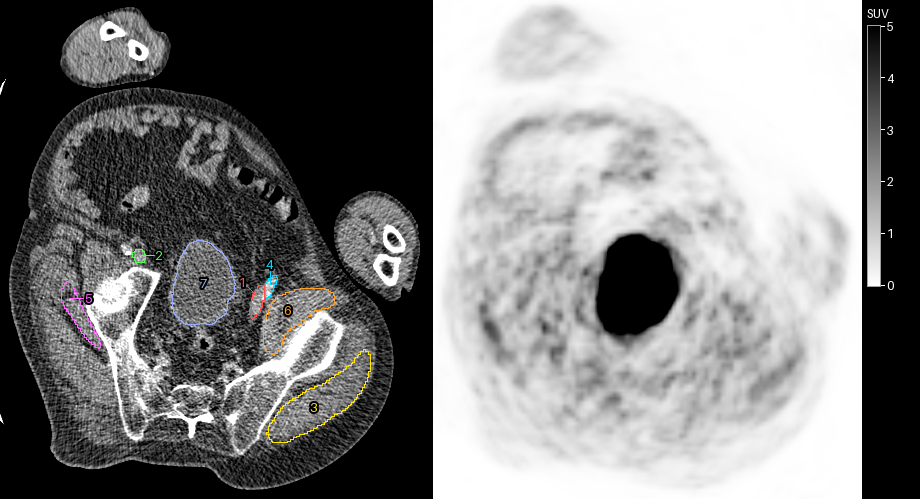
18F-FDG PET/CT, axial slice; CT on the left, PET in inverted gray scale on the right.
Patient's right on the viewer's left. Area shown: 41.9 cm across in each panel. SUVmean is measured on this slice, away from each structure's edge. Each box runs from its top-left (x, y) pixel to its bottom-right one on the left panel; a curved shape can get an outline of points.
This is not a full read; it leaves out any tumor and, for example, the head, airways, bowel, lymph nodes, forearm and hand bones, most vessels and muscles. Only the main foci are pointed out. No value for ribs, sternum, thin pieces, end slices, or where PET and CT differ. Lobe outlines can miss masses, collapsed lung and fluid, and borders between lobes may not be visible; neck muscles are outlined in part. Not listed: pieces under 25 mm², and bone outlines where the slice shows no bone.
The slice passes through the pelvis.
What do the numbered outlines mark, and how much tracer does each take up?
1: left iliac vein
2: right iliac vein
3: left gluteus medius, mean SUV 1.3
4: left iliac artery
5: right gluteus minimus, mean SUV 1.2
6: left iliopsoas muscle, mean SUV 1.5
7: bladder, peak above the display maximum of SUV 5
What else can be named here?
Right iliac artery: (121, 243) to (131, 254)
Left paraspinal muscles: (198, 426) to (225, 451); mean SUV 0.6
Right paraspinal muscles: (151, 420) to (184, 442); mean SUV 0.9
Right gluteus maximus: (66, 394) to (119, 444); mean SUV 0.7
Right gluteus medius: outline (37, 268) (50, 271) (57, 311) (107, 371) (108, 388) (103, 396) (84, 393) (58, 373) (52, 364) (31, 294) (31, 275); mean SUV 1.6
Left gluteus minimus: outline (349, 326) (359, 329) (364, 335) (364, 345) (353, 361) (337, 373) (305, 381) (309, 375) (331, 364); mean SUV 1.1
Right iliopsoas muscle: (86, 241) to (122, 267); mean SUV 1.6
Left pelvic bone: outline (317, 311) (327, 312) (332, 320) (344, 326) (333, 359) (327, 367) (297, 379) (271, 412) (256, 441) (244, 453) (235, 453) (231, 441) (232, 422) (245, 407) (251, 391) (251, 380) (246, 374) (277, 354) (285, 338); mean SUV 1.5
Right pelvic bone: (86, 266) to (160, 439); mean SUV 1.6
Sacrum: (140, 362) to (213, 436) and (223, 375) to (250, 422); mean SUV 1.4